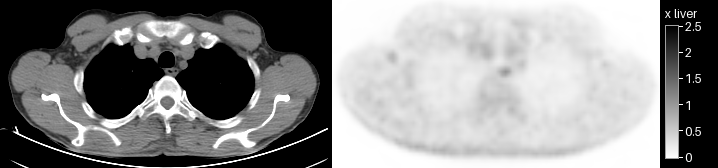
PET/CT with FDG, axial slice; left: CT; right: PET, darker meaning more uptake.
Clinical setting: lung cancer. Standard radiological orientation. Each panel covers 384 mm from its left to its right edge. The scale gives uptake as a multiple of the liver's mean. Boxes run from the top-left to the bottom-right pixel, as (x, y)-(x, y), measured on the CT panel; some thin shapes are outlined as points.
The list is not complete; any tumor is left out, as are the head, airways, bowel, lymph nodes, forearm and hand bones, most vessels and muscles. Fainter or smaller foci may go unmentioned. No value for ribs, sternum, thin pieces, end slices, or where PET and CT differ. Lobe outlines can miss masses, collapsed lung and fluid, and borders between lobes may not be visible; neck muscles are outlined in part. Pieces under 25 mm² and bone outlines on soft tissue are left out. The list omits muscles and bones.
Thoracic level.
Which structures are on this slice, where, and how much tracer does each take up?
The left upper lobe is at (176, 45)-(253, 119), mean uptake 0.2 times the liver's. The right upper lobe is at (84, 44)-(162, 117), mean uptake 0.2 times the liver's.